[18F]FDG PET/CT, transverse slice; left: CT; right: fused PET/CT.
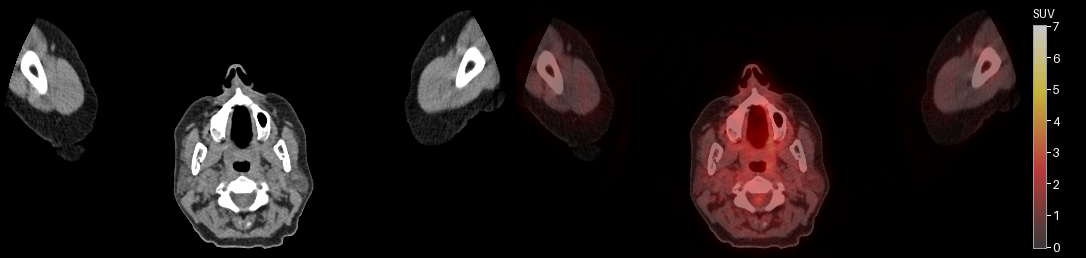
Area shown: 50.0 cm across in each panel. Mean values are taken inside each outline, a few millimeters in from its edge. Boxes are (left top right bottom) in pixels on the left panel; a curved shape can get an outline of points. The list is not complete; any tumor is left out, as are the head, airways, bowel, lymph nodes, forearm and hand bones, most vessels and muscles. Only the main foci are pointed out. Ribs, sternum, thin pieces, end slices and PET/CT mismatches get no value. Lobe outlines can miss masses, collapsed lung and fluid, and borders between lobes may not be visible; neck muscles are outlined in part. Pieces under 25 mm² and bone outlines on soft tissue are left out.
Level of the upper cervical spine.
| Structure | Location | Uptake |
|---|---|---|
| left humerus | (456 46 484 88) | mean SUV 1.0 |
| right humerus | (21 50 47 94) | mean SUV 0.9 |
| cervical vertebra | (217 177 268 211) | mean SUV 1.8 |